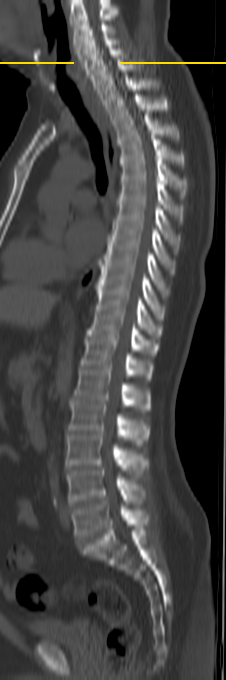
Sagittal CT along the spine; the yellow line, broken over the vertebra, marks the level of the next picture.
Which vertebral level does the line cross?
The line runs through the body of C5.
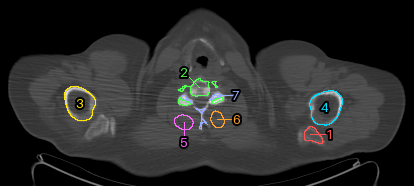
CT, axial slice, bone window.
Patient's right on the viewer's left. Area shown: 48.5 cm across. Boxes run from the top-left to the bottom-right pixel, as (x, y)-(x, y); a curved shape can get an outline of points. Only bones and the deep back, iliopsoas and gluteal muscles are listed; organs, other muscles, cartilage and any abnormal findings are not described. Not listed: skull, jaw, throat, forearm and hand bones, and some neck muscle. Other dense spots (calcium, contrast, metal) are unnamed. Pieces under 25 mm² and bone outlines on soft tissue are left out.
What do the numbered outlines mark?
1: left scapula
2: C5 vertebra
3: right humerus
4: left humerus
5: right deep back muscles (part)
6: left deep back muscles (part)
7: C6 vertebra
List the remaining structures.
Left clavicle: (299, 132)-(303, 140)
Right clavicle: (110, 120)-(114, 131)
Right scapula: (86, 114)-(108, 137)